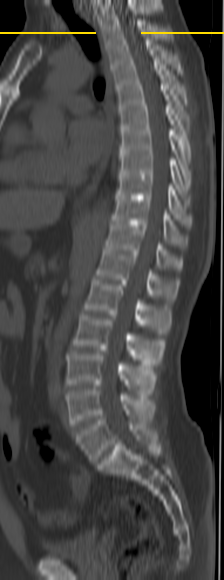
Sagittal CT along the spine; the yellow line, broken over the vertebra, marks the level of the next picture.
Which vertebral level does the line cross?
The line crosses the T2 vertebral body.
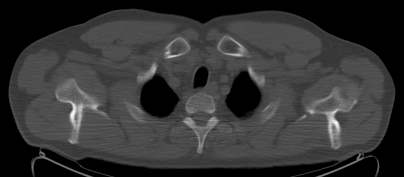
Transverse CT slice, bone window.
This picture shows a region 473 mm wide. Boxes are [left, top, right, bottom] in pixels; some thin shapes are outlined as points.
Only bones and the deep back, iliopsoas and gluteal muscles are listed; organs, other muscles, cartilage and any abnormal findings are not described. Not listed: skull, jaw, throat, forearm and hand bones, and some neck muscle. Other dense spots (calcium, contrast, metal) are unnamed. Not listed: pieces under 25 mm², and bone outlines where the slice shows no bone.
[{"structure": "T2 vertebra", "location": "[185, 93, 215, 113] and outline 186,118 202,127 217,120 204,137 200,152 197,151 199,145 197,135 183,121"}, {"structure": "part of T3", "location": "[223, 125, 230, 131] and [208, 117, 215, 122]"}, {"structure": "left 1st rib", "location": "[248, 68, 264, 86]"}, {"structure": "left 2nd rib", "location": "[261, 104, 276, 121]"}, {"structure": "right 1st rib", "location": "[137, 64, 155, 83]"}, {"structure": "right 2nd rib", "location": "[129, 105, 145, 121]"}, {"structure": "left clavicle", "location": "[218, 36, 251, 57]"}, {"structure": "right clavicle", "location": "[159, 38, 189, 58]"}, {"structure": "left humerus", "location": "[339, 83, 361, 104]"}, {"structure": "right humerus", "location": "[56, 78, 68, 86]"}, {"structure": "left scapula", "location": "outline 335,87 353,105 348,111 335,114 342,131 341,144 336,148 332,146 327,120 323,114 308,114 303,117 306,112 305,105 312,98 325,97"}, {"structure": "right scapula", "location": "[55, 79, 104, 142]"}, {"structure": "left deep back muscles", "location": "[207, 130, 235, 152]"}, {"structure": "right deep back muscles", "location": "[168, 126, 195, 150]"}]